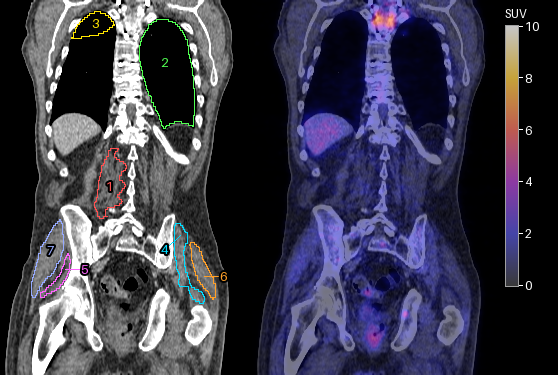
18F-FDG PET/CT, coronal slice; CT on the left, PET fused with CT on the right.
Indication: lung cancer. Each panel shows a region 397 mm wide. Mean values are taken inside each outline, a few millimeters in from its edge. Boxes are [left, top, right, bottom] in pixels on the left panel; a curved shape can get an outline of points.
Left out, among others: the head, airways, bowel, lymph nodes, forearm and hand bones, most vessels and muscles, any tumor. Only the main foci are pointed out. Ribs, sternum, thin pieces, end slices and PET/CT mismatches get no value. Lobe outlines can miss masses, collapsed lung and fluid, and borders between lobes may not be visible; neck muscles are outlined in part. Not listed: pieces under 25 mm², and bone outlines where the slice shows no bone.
The plane lies in the back part of the trunk.
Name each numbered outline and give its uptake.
1: right deep back muscles, SUVmean 1.1
2: left lower lobe, SUVmean 0.5
3: right upper lobe, SUVmean 0.4
4: left gluteus medius, SUVmean 1.5
5: right gluteus minimus, SUVmean 1.2
6: left gluteus maximus, SUVmean 0.9
7: right gluteus medius, SUVmean 1.6
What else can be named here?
Liver: [52, 114, 99, 155]; SUVmean 2.6
Right lower lobe: [50, 26, 115, 128]; SUVmean 0.5
Left deep back muscles: [136, 144, 169, 222]; SUVmean 1.1
Left hip bone: [138, 289, 168, 350]; SUVmean 1.3
Left ilium: [156, 214, 174, 267]; SUVmean 1.9
Right ilium, acetabulum and ischium: [59, 204, 102, 350]; SUVmean 1.4
Sacrum: [90, 225, 121, 260] and [116, 234, 157, 263] and [132, 227, 141, 235]; SUVmean 1.4
Left femur: [185, 306, 210, 344]; SUVmean 0.5
Right femur: [32, 292, 80, 374]; SUVmean 0.7
Left scapula: outline 198,0 203,0 197,7 196,14 209,37 210,55 216,73 214,85 210,80 212,62 208,53 208,39 200,22 190,10 167,6 177,4 183,7 193,7
Right scapula: outline 62,0 69,0 70,2 91,1 84,5 67,7 53,39 53,50 49,54 51,74 48,76 46,74 48,54 57,21 64,10
Vertebrae (parts of 14 levels): [140, 0, 145, 1] and [134, 4, 154, 18] and [119, 7, 130, 16] and [123, 17, 143, 33] and [145, 17, 151, 20] and [119, 21, 122, 29] and [114, 26, 141, 55] and [115, 49, 123, 61] and [133, 54, 137, 61] and [113, 60, 137, 72] and [113, 67, 140, 87] and [116, 86, 141, 102] and [136, 103, 143, 115] and [117, 105, 126, 125] and [113, 118, 150, 145] and [142, 133, 147, 145] and [117, 135, 122, 143] and [127, 146, 136, 160] and [127, 163, 135, 179] and [126, 182, 133, 198] and [122, 199, 133, 211] and outline 124,214 129,214 133,217 141,225 142,230 128,220 124,220 115,226 109,224 109,219 119,219; SUVmean 1.7 away from the focus
Right ribs: [109, 9, 118, 20] and [69, 21, 78, 31] and [61, 47, 67, 59] and [55, 67, 60, 78] and [50, 82, 56, 93] and [45, 101, 51, 111] and [111, 105, 116, 111] and [45, 126, 50, 136] and [104, 126, 111, 138] and [47, 152, 54, 160] and [59, 169, 66, 177]
Left ribs: [145, 13, 154, 21] and [181, 24, 192, 35] and [189, 43, 196, 53] and [192, 60, 198, 70] and [195, 75, 199, 87] and [197, 96, 202, 106] and [145, 105, 152, 113] and [195, 116, 201, 126] and outline 153,126 159,129 173,154 187,157 187,164 177,162 167,153 165,146 157,138 and [193, 139, 199, 149]
There is a focus of increased uptake at the edge of the spine (peak SUV 7.0 in this picture), at [119, 11, 143, 27]. At the edge of a vertebra, degenerative change or muscle can take up FDG; infection, inflammation or a tumor can look the same.